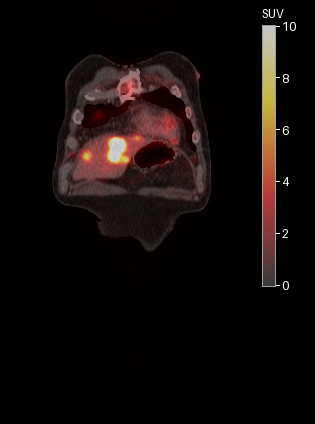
18F-FDG PET/CT, coronal slice; PET fused with CT.
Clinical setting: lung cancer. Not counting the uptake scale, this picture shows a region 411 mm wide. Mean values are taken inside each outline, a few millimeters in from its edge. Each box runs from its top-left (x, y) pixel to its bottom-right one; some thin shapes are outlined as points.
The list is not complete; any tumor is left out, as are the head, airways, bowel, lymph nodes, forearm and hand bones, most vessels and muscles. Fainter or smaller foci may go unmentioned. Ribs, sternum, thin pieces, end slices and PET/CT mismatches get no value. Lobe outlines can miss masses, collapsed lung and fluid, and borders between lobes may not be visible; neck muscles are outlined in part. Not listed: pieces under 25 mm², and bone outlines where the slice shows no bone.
The plane lies in the front part of the trunk.
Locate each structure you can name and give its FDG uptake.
Anatomy and uptake:
- Liver: (72, 137) to (125, 179) and outline (124, 137) (130, 137) (128, 140) (134, 141) (135, 143) (141, 143) (143, 140) (142, 137) (152, 139) (153, 142) (146, 143) (129, 157) (127, 155) (131, 151) (129, 141); SUVmean about 1.8
- Right middle lobe: (82, 101) to (128, 127)
- Left upper lobe: outline (159, 88) (165, 88) (170, 96) (182, 101) (183, 112) (191, 126) (190, 142) (193, 144) (194, 149) (187, 142) (184, 118) (177, 115) (167, 106) (162, 106) (143, 97) (144, 94) (152, 94); SUVmean about 0.5
- Stomach: (133, 141) to (176, 168); SUVmean about 0.8; within 1 cm of its outline or inside it: peak SUV 7.8 in this picture
- Right ventricle: (136, 107) to (174, 138); SUVmean about 1.9
- Sternum: (117, 69) to (139, 102)
- Right rib: (73, 111) to (79, 123)
- Left ribs: (172, 86) to (180, 97) and (186, 107) to (190, 117) and (192, 131) to (199, 143)
There is also increased uptake at (105, 137) to (127, 162), (82, 152) to (91, 160) and (133, 137) to (140, 140) (highest among them: peak over SUV 10, where the scale ends).